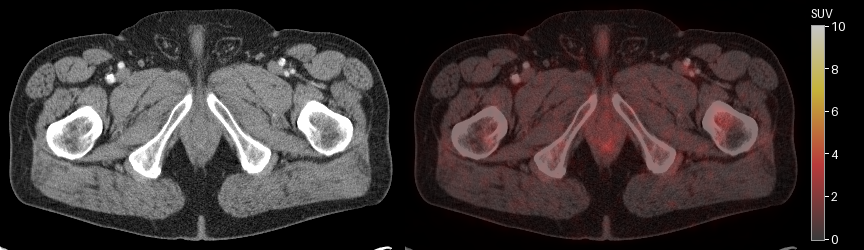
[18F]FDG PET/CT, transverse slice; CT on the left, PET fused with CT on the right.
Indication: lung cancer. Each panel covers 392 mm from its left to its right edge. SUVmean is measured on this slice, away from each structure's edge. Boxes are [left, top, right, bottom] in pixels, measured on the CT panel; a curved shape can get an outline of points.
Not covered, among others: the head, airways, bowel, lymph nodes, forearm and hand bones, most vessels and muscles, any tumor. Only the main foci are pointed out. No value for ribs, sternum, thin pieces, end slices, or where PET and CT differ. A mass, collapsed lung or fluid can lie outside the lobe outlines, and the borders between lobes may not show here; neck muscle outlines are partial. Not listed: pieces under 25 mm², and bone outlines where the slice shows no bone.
The slice passes through the pelvis.
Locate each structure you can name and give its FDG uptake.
Structures:
Left gluteus maximus: [221, 156, 365, 216]; mean SUV 0.5
Right gluteus maximus: [37, 160, 182, 216]; mean SUV 0.6
Left iliopsoas muscle: [297, 84, 319, 103]; mean SUV 0.8
Right iliopsoas muscle: [81, 86, 103, 108]; mean SUV 0.9
Left ischium and pubis: outline 208,93 213,93 228,110 241,132 270,150 267,163 260,171 248,172 243,168 234,141 209,108; mean SUV 1.0
Right ischiopubic ramus and ischium: outline 189,93 190,106 160,152 159,174 156,177 143,176 132,166 129,155 154,139 168,122 174,107; mean SUV 1.1
Left femur: [297, 101, 353, 155]; mean SUV 1.1
Right femur: [46, 106, 102, 159]; mean SUV 0.9